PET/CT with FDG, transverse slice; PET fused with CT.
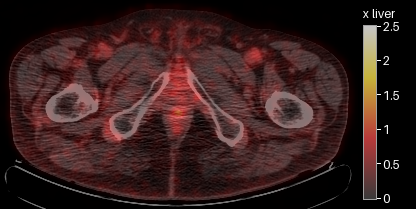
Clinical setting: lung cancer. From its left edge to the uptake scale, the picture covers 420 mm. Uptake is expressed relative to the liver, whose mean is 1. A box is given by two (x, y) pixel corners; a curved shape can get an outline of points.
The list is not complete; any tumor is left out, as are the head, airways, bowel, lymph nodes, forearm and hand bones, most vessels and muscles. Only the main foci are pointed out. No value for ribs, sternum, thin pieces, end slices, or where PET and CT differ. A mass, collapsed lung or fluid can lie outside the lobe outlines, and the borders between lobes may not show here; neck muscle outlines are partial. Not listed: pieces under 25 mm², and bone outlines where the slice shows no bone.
The slice passes through the pelvis.
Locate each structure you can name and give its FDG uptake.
The left gluteus maximus is at (200, 140)-(309, 176), mean uptake 0.2 times the liver's. The right gluteus maximus is at (39, 134)-(147, 173), mean uptake 0.2 times the liver's. The left iliopsoas is at (264, 65)-(283, 90), mean uptake 0.3 times the liver's. The right iliopsoas is at (75, 65)-(90, 86), mean uptake 0.2 times the liver's. The left inferior pubic (ischiopubic) ramus and ischium are at outline (187, 69) (220, 109) (241, 122) (242, 136) (234, 145) (230, 146) (218, 137) (215, 122) (187, 82), mean uptake 0.2 times the liver's. Right inferior pubic (ischiopubic) ramus and ischium outline (164, 72) (168, 73) (168, 80) (147, 106) (134, 132) (126, 138) (117, 139) (110, 129) (110, 118) (140, 100): mean uptake 0.2 times the liver's. Left femur (265, 91)-(313, 128): mean uptake 0.2 times the liver's. Right femur (45, 84)-(96, 122): mean uptake 0.2 times the liver's.